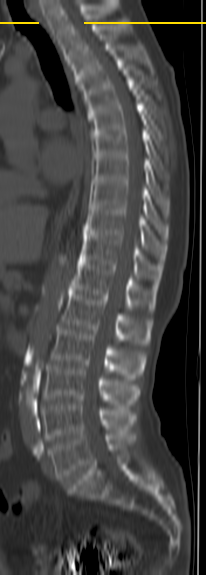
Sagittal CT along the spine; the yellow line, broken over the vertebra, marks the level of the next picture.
Level: T1.
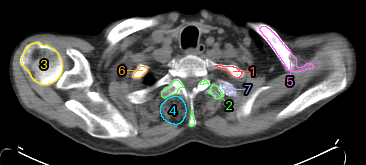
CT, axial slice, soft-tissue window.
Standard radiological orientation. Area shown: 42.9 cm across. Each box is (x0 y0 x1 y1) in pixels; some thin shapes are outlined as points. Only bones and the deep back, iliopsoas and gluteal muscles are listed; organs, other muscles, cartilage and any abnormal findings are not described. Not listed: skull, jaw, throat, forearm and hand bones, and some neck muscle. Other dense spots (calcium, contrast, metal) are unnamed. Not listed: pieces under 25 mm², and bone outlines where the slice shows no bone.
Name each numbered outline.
1: left 1st rib
2: T2 vertebra
3: right humerus
4: right deep back muscles
5: left clavicle
6: right 1st rib
7: left 2nd rib
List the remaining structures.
T1 vertebra: (172 56 206 76) and (180 84 207 97)
Right 2nd rib: (130 90 148 103) and (155 75 170 86)
Right clavicle: (108 20 151 43)
Left scapula: outline 327,81 341,83 329,94 304,107 281,114 307,90 and (246 98 254 110)
Right scapula: (65 91 133 136) and (57 49 91 88)
Left deep back muscles: (197 96 219 121)